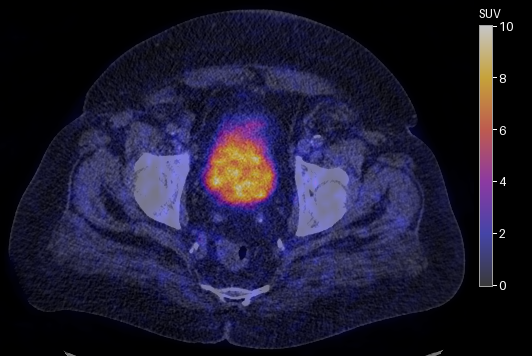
FDG PET/CT, axial view; fused image.
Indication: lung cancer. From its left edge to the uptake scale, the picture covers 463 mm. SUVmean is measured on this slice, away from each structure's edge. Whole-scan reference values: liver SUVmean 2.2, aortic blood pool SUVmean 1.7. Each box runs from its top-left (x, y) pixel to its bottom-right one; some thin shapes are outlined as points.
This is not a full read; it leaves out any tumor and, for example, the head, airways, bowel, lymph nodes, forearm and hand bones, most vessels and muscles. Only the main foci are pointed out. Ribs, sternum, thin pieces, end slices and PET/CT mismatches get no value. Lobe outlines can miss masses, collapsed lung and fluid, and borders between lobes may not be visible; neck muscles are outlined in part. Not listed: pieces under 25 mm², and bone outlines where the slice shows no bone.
Pelvis.
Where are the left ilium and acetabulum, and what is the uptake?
At (295, 156) to (347, 235); SUVmean 1.2.
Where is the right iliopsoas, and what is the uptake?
At (128, 122) to (170, 152); SUVmean 1.0.
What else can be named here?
Right femur: (133, 168) to (163, 198); SUVmean 0.8
Left gluteus medius: (357, 176) to (414, 238); SUVmean 1.1
Right gluteus minimus: (108, 167) to (140, 220); SUVmean 1.1
Left iliopsoas: (315, 139) to (365, 166); SUVmean 1.1
Left external iliac or femoral artery: (311, 135) to (324, 146)
Right external iliac or femoral vein: (178, 128) to (190, 143)
Urinary bladder: (207, 120) to (276, 204); peak SUV 9.7 in this picture
Left gluteus maximus: (261, 236) to (421, 309); SUVmean 0.8
Right gluteus medius: (72, 162) to (117, 226); SUVmean 1.1
Right ilium and acetabulum: (134, 152) to (188, 229); SUVmean 1.1
Sacrum: outline (201, 284) (210, 285) (214, 289) (236, 287) (256, 290) (265, 285) (268, 285) (268, 289) (252, 295) (248, 303) (243, 304) (242, 298) (221, 298) (210, 289) (203, 288)
Right external iliac or femoral artery: (166, 124) to (177, 134)
Left external iliac or femoral vein: (297, 138) to (310, 154)
Left gluteus minimus: outline (372, 172) (381, 173) (381, 189) (367, 212) (353, 226) (343, 227) (357, 206); SUVmean 1.1
Right gluteus maximus: (54, 222) to (204, 306); SUVmean 0.9
Left femur: (317, 182) to (345, 211); SUVmean 0.9